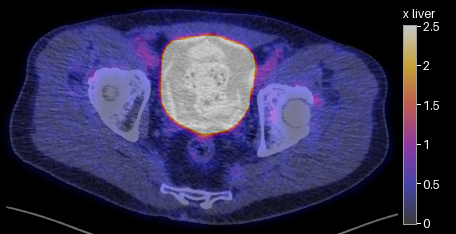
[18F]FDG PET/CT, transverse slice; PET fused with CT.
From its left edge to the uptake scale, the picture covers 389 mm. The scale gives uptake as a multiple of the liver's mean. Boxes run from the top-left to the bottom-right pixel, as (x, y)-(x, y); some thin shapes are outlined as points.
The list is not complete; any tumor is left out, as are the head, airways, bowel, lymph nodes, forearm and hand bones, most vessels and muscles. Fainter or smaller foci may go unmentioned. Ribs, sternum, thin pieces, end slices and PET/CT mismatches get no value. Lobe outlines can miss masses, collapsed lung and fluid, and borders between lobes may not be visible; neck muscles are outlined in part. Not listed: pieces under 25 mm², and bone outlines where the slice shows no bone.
Pelvis.
Outlined structures:
Urinary bladder: (191, 45)-(215, 53)
Left external iliac or femoral artery: (266, 55)-(277, 68)
Right external iliac or femoral artery: (138, 41)-(148, 53)
Left external iliac or femoral vein: (249, 64)-(268, 86); mean uptake 1.0 times the liver's
Right external iliac or femoral vein: (144, 49)-(159, 68)
Left gluteus maximus: outline (363, 129) (367, 129) (364, 153) (345, 173) (248, 205) (235, 202) (235, 197) (244, 187) (284, 164) (320, 157); mean uptake 0.3 times the liver's
Right gluteus maximus: outline (38, 110) (50, 115) (69, 134) (106, 147) (139, 167) (156, 186) (160, 199) (148, 202) (110, 180) (46, 153) (35, 139); mean uptake 0.3 times the liver's
Left gluteus medius: (317, 77)-(371, 153); mean uptake 0.3 times the liver's
Right gluteus medius: (38, 44)-(86, 136); mean uptake 0.3 times the liver's
Left gluteus minimus: outline (338, 77) (344, 80) (345, 88) (336, 97) (336, 111) (324, 134) (316, 142) (308, 143) (309, 135) (320, 122) (329, 101) (337, 96) (335, 78); mean uptake 0.4 times the liver's
Right gluteus minimus: outline (77, 57) (80, 58) (79, 76) (86, 96) (103, 126) (84, 113) (72, 89) (69, 66); mean uptake 0.5 times the liver's
Left iliopsoas: (269, 50)-(318, 82); mean uptake 0.4 times the liver's
Right iliopsoas: (94, 30)-(143, 68); mean uptake 0.4 times the liver's
Left ilium and acetabulum: (257, 83)-(311, 156); mean uptake 0.4 times the liver's
Right ilium and acetabulum: (89, 67)-(150, 142); mean uptake 0.3 times the liver's
Sacrum: (160, 184)-(231, 208); mean uptake 0.3 times the liver's
Left femur: (284, 101)-(309, 125)
Increased uptake in or close to the urinary bladder lies at (161, 36)-(254, 133); peak above 2.5 times the liver's mean, the top of the scale. The bladder's uptake reaches beyond its CT outline.